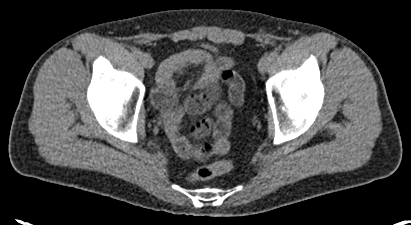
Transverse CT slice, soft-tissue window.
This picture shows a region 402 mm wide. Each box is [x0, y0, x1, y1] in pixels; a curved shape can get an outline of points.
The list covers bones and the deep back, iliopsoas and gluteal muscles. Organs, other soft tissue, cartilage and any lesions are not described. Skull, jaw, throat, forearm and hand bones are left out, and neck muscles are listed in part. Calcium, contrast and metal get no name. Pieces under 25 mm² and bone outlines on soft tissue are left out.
Pelvis.
Left ilium and acetabulum: [266, 55, 323, 143]. The right ilium and acetabulum are at [88, 57, 144, 142]. The sacrum is at [172, 186, 240, 206]. The left gluteus maximus is at outline 373,125 376,125 376,132 372,148 361,163 313,172 262,197 245,194 248,184 271,165 294,153. Right gluteus maximus: outline 34,122 47,125 63,138 101,145 141,162 169,185 176,200 159,197 96,169 51,161 37,146. Left gluteus medius: [331, 59, 376, 137]. Right gluteus medius at [33, 62, 76, 137]. Left gluteus minimus at [316, 61, 341, 127]. The right gluteus minimus is at [70, 65, 99, 129]. The left iliopsoas is at [271, 38, 327, 69]. Right iliopsoas: [83, 39, 141, 74].